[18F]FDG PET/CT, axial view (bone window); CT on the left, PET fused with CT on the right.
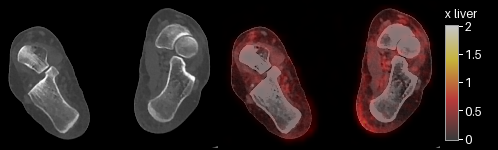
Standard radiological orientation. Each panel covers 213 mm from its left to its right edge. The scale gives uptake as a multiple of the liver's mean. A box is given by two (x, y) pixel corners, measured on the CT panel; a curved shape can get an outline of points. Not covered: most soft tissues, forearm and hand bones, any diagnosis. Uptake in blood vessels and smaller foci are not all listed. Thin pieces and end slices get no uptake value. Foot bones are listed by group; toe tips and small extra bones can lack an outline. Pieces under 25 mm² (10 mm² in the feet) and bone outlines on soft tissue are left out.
The slice passes through the ankles or feet.
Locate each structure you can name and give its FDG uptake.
Anatomy and uptake:
- Left tarsal bones: (148, 24)-(199, 121); mean uptake 0.1 times the liver's
- Right tarsal bones: (17, 44)-(78, 132); mean uptake 0.1 times the liver's